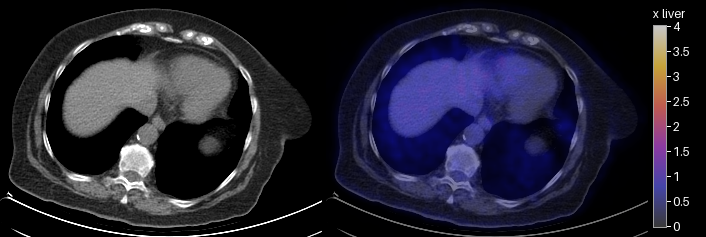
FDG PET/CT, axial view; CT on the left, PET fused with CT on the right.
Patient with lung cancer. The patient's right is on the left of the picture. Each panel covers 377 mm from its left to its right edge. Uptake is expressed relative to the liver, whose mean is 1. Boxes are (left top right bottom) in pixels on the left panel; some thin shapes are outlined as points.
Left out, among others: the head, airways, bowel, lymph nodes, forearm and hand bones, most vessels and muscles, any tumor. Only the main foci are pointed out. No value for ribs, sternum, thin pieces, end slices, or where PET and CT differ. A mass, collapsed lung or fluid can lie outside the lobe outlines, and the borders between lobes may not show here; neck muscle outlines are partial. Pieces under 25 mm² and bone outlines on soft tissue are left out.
Lower chest and upper abdomen.
Liver, (68 60 156 131), mean uptake on this slice 0.8 times the whole liver's mean. The left lower lobe is at (156 119 249 198), mean uptake 0.3 times the liver's. The right lower lobe is at outline 66,68 81,69 64,88 60,101 60,119 69,135 77,138 99,135 128,109 135,110 146,118 122,143 114,162 99,173 77,172 66,167 56,157 48,141 47,114 51,95 57,79, mean uptake 0.5 times the liver's. Right middle lobe, (68 36 138 68), mean uptake 0.4 times the liver's. The left upper lobe is at (229 78 251 121). Myocardium at (179 67 231 123). Left ventricle: (198 73 226 103). Right ventricle, (161 56 215 95), mean uptake 0.8 times the liver's. Aorta (137 124 158 144): mean uptake 0.6 times the liver's. Inferior vena cava, (129 95 156 114), mean uptake 0.8 times the liver's. Left deep back muscles, (130 192 166 213), mean uptake 0.3 times the liver's. The right deep back muscles are at (83 184 121 199), mean uptake 0.4 times the liver's. Vertebrae (parts of two levels) at (119 146 151 177) and outline 120,175 129,183 141,182 149,190 149,195 145,196 136,187 127,189 119,182 105,185 104,180 106,178 117,178 and (121 196 126 203). The right ribs are at (73 42 87 55) and (55 66 63 78) and (45 95 49 110) and (44 134 52 156) and (69 174 91 181). Left ribs at (241 68 251 84) and (251 99 256 113) and (244 134 250 149) and (216 171 235 191) and (169 200 191 206).